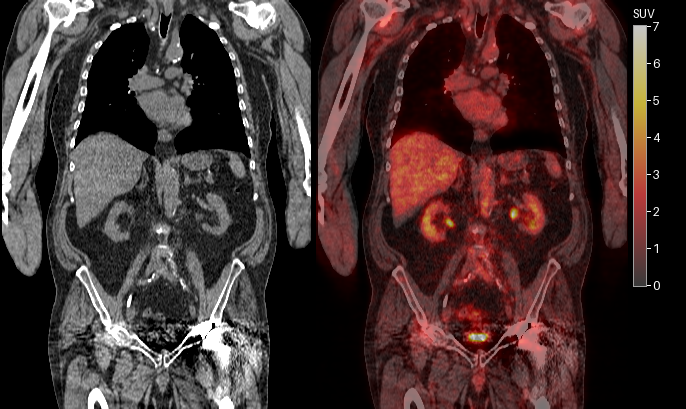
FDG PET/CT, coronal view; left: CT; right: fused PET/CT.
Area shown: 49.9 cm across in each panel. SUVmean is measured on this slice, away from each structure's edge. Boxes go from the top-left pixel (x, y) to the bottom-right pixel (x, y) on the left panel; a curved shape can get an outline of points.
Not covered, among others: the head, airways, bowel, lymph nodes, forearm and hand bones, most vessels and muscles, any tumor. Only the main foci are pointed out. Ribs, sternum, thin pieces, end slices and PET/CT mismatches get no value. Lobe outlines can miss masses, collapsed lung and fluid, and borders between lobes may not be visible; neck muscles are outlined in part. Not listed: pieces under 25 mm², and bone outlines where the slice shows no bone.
The plane lies in the middle of the trunk.
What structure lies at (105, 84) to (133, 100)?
Right middle lobe.
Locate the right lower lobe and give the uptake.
At (75, 88) to (156, 153); SUVmean 0.5.
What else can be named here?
Right iliopsoas: outline (140, 253) (142, 256) (135, 270) (135, 275) (128, 288) (120, 296) (123, 322) (119, 325) (112, 324) (110, 313) (94, 288) (93, 278) (110, 295) (117, 296) (122, 288) (122, 283) (127, 277) (127, 272) and (96, 345) to (109, 369); SUVmean 0.8
Left kidney: (202, 193) to (229, 234); SUVmean 2.6
Left gluteus medius: (238, 272) to (254, 322); SUVmean 0.8
Right common iliac vein: (144, 261) to (156, 277)
Liver: (74, 133) to (146, 226); SUVmean 2.6
Right scapula: (63, 0) to (92, 25); SUVmean 1.2
Left atrium: (141, 90) to (181, 123); SUVmean 2.2
Left hip bone: outline (235, 257) (242, 263) (243, 267) (229, 287) (227, 299) (220, 315) (222, 329) (219, 339) (215, 340) (215, 344) (197, 342) (191, 346) (185, 346) (171, 360) (168, 367) (164, 367) (163, 356) (173, 351) (185, 339) (192, 326) (210, 318) (220, 293) (228, 280) (230, 266); SUVmean 1.2
Left iliopsoas: outline (188, 251) (193, 253) (199, 265) (205, 289) (209, 289) (214, 284) (224, 266) (229, 263) (227, 280) (207, 318) (199, 318) (197, 316) (200, 307) (200, 296) (197, 294) (197, 289) (188, 271); SUVmean 1.0
Right adrenal gland: (138, 169) to (147, 188)
Right iliac vein: (127, 306) to (134, 322)
Left scapula: (229, 0) to (258, 29); SUVmean 1.1
Left iliac artery: outline (169, 261) (173, 261) (176, 266) (178, 277) (184, 280) (185, 284) (187, 285) (187, 290) (183, 288) (179, 278) (173, 275)
Urinary bladder: (147, 330) to (173, 340); peak above SUV 7, the top of the scale
Right femur: (88, 388) to (107, 408); SUVmean 0.6
Left humerus: outline (296, 109) (307, 133) (310, 146) (310, 188) (308, 194) (303, 185) (306, 177) (305, 154) (297, 125) and (253, 0) to (274, 29); SUVmean 0.8
Left upper lobe: (179, 15) to (234, 108); SUVmean 0.5
Myocardium: (179, 113) to (192, 127)
Left adrenal gland: (183, 173) to (198, 185)
Spleen: (227, 152) to (245, 177); SUVmean 1.6
Vertebra: (157, 229) to (166, 232) and (160, 246) to (165, 247)
Right ribs: (127, 17) to (135, 22) and (110, 24) to (119, 29) and (94, 41) to (101, 48) and (87, 54) to (92, 61) and (82, 71) to (87, 78) and (80, 86) to (85, 95) and (77, 101) to (83, 112) and (74, 120) to (79, 128) and (70, 137) to (74, 147) and (69, 161) to (73, 170) and (70, 197) to (72, 200)
Right gluteus minimus: (80, 283) to (92, 322); SUVmean 0.7
Aorta: (163, 165) to (178, 217) and (166, 47) to (182, 59); SUVmean 2.3
Right ilium, acetabulum and pubic bone: outline (82, 265) (86, 266) (93, 288) (109, 315) (109, 322) (112, 325) (123, 326) (127, 332) (135, 334) (151, 351) (160, 356) (159, 365) (155, 367) (154, 362) (140, 350) (118, 344) (112, 334) (108, 333) (85, 285) (76, 275) (77, 268); SUVmean 1.1
Left ribs: (194, 13) to (203, 20) and (209, 23) to (218, 29) and (220, 38) to (226, 42) and (229, 53) to (234, 59) and (235, 68) to (239, 76) and (238, 84) to (242, 93) and (239, 99) to (243, 110) and (243, 118) to (248, 127) and (247, 137) to (251, 147) and (250, 159) to (254, 168) and (253, 193) to (257, 200)
Left gluteus minimus: (227, 285) to (239, 322); SUVmean 0.9
Right humerus: outline (46, 0) (68, 0) (70, 2) (70, 14) (64, 22) (58, 23) (51, 32) (48, 50) (34, 98) (9, 158) (9, 183) (2, 183) (2, 148) (30, 68) (49, 29) (49, 19) (44, 8); SUVmean 0.8
Left femur: (218, 394) to (233, 408) and (199, 330) to (215, 348); SUVmean 0.2
Pancreas: (206, 178) to (213, 183)
Right gluteus medius: (60, 287) to (78, 331); SUVmean 0.8
Stomach: (182, 152) to (212, 170); SUVmean 1.5
Right iliac artery: (139, 270) to (159, 284) and (127, 296) to (129, 310)
Portal and splenic vein: (204, 173) to (211, 179)
Pulmonary artery: (132, 75) to (162, 89) and (165, 68) to (178, 78); SUVmean 1.8
Right upper lobe: (88, 24) to (147, 89); SUVmean 0.4
Right kidney: (104, 201) to (128, 241); SUVmean 3.2
Left lower lobe: (175, 92) to (249, 155); SUVmean 0.3
Left iliac vein: (158, 263) to (176, 282) and (188, 302) to (195, 316)
On PET there is increased uptake at (194, 208) to (200, 219) and (216, 221) to (217, 228), in or next to the left kidney (highest among them: peak above SUV 7, the top of the scale). On PET there is increased uptake at (107, 218) to (112, 222), (110, 225) to (112, 230) and (130, 220) to (136, 226), in or next to the right kidney (brightest of these: peak SUV 6.6 in this picture).